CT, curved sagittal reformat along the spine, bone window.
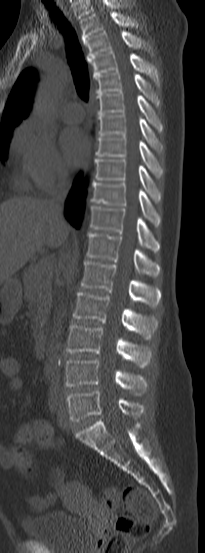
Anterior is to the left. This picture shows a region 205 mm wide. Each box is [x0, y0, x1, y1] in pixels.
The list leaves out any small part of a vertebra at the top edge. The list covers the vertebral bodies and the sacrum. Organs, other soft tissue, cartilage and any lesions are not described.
T1 at [73, 0, 91, 15] (cut by the top edge). T2: [81, 16, 101, 34]. T3: [87, 35, 109, 53]. T4: [91, 52, 116, 72]. The T5 vertebra is at [98, 73, 120, 90]. T6 at [100, 94, 123, 111]. T7 at [101, 115, 125, 133]. T8: [98, 138, 125, 156]. T9 at [97, 162, 125, 179]. T10: [93, 184, 125, 205]. T11 at [92, 206, 123, 231]. T12: [88, 234, 120, 259]. L1 at [82, 262, 114, 289]. The L2 vertebra is at [74, 293, 107, 319]. The L3 vertebra is at [67, 326, 102, 350]. The L4 vertebra is at [65, 361, 98, 385]. L5 at [67, 394, 100, 420]. Sacrum and coccyx at [75, 419, 176, 538].